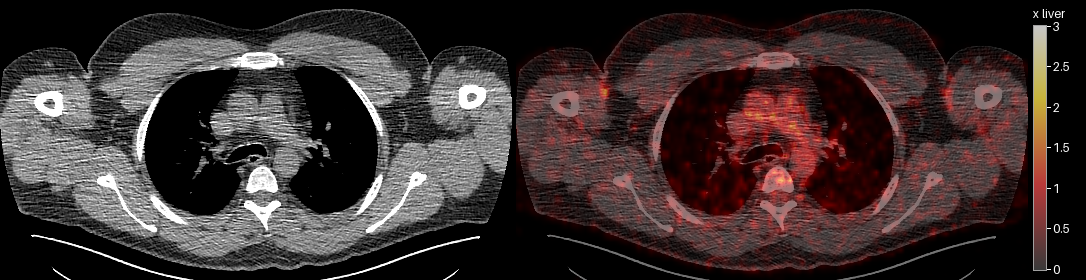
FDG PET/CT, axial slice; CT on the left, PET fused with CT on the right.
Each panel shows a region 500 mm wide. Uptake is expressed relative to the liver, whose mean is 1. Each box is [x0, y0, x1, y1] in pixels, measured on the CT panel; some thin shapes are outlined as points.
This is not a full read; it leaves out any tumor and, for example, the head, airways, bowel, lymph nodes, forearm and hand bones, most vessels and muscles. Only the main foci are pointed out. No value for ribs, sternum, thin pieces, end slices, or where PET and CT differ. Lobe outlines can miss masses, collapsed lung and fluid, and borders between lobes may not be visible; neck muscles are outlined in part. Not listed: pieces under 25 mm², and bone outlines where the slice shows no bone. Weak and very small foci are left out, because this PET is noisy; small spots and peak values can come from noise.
The slice passes through the chest.
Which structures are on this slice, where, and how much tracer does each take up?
[{"structure": "lower lobe of the left lung", "location": "[288, 176, 357, 212]", "uptake": "about 0.4 x liver"}, {"structure": "lower lobe of the right lung", "location": "[198, 188, 235, 213]"}, {"structure": "upper lobe of the left lung", "location": "[296, 70, 377, 196]", "uptake": "about 0.2 x liver"}, {"structure": "upper lobe of the right lung", "location": "[146, 73, 238, 212]", "uptake": "about 0.2 x liver"}, {"structure": "aorta", "location": "[230, 94, 260, 127] and [273, 142, 300, 175]", "uptake": "about 0.9 x liver"}, {"structure": "pulmonary artery", "location": "[258, 92, 303, 148]", "uptake": "about 1.0 x liver"}, {"structure": "left paraspinal muscles", "location": "[271, 209, 302, 237]", "uptake": "about 0.3 x liver"}, {"structure": "right paraspinal muscles", "location": "[224, 211, 260, 239]", "uptake": "about 0.4 x liver"}, {"structure": "left humerus", "location": "[458, 85, 486, 108]", "uptake": "about 0.2 x liver"}, {"structure": "right humerus", "location": "[34, 91, 63, 116]", "uptake": "about 0.3 x liver"}, {"structure": "left scapula", "location": "outline 414,172 424,174 425,179 408,192 393,214 373,230 367,231 371,225 385,217 400,202"}, {"structure": "right scapula", "location": "outline 107,174 113,177 130,212 145,224 155,227 155,231 149,230 133,218 124,209 113,189 98,183 98,178"}, {"structure": "sternum", "location": "[237, 52, 279, 68]"}, {"structure": "vertebra", "location": "[246, 166, 277, 191] and outline 274,202 279,202 279,205 268,215 267,228 264,227 256,213 244,207 244,203 247,203 248,205 265,208", "uptake": "about 0.9 x liver"}, {"structure": "right ribs", "location": "outline 158,94 160,94 145,128 142,148 138,157 138,129 144,115 and [151, 197, 183, 222]"}, {"structure": "left ribs", "location": "[349, 80, 380, 130] and [358, 175, 382, 211]"}]